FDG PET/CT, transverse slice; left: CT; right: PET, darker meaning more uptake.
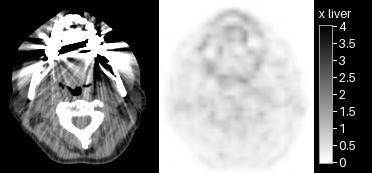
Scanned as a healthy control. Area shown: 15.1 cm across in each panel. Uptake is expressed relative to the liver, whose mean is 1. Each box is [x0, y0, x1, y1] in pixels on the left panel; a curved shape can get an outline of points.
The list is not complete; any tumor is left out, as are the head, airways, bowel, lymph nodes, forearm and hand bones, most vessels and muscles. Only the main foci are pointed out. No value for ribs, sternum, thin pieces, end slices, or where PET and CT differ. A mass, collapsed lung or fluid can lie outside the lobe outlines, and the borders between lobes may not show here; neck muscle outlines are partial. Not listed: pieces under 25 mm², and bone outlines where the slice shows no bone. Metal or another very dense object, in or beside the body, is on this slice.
Level of the upper cervical spine.
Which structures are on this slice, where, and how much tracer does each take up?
Cervical vertebra: [56, 101, 103, 147]; mean uptake 0.7 times the liver's